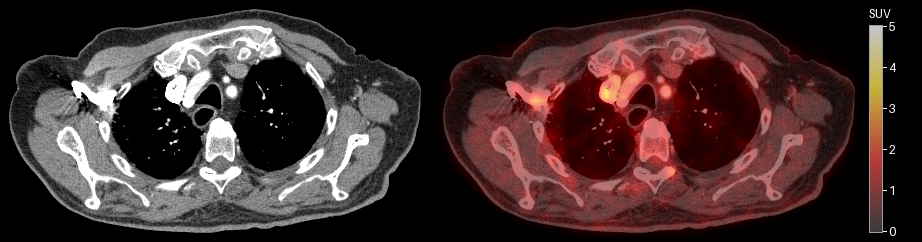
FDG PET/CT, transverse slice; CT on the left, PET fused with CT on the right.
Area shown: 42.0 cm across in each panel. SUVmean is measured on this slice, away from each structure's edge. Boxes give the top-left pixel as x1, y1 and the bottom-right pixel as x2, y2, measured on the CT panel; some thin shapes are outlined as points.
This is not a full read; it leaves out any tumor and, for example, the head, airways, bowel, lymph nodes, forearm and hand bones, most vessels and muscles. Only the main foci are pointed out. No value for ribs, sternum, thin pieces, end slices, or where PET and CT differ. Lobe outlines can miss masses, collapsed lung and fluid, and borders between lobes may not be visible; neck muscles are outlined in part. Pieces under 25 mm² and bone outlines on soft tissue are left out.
Chest.
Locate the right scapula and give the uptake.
Outline 67,125 78,134 90,166 99,174 127,182 145,197 146,204 127,185 110,179 95,183 94,192 99,205 89,207 85,202 91,194 89,184 75,159 60,149 56,141 59,132; mean SUV 1.1.
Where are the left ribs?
At x1=268 y1=45 x2=280 y2=56 and x1=307 y1=65 x2=323 y2=87 and x1=327 y1=111 x2=335 y2=133 and x1=296 y1=151 x2=321 y2=173.
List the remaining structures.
Right clavicle: x1=184 y1=53 x2=199 y2=68
Left clavicle: x1=238 y1=46 x2=250 y2=58
Right ribs: x1=154 y1=57 x2=166 y2=76 and x1=119 y1=83 x2=129 y2=98 and x1=101 y1=123 x2=109 y2=141 and x1=113 y1=156 x2=133 y2=176 and x1=164 y1=181 x2=182 y2=189
Right paraspinal muscles: x1=185 y1=180 x2=217 y2=201; mean SUV 1.3
Sternum: x1=186 y1=26 x2=245 y2=54
Upper lobe of the left lung: x1=234 y1=59 x2=324 y2=147; mean SUV 0.6
Left scapula: outline 353,134 365,134 368,141 352,150 338,177 338,188 347,194 344,198 337,199 332,193 332,184 318,177 303,182 280,197 286,188 314,174 324,176 334,171 342,162 348,139; mean SUV 0.9
Lower lobe of the left lung: x1=238 y1=133 x2=309 y2=170; mean SUV 0.6
Left paraspinal muscles: x1=227 y1=177 x2=257 y2=199; mean SUV 0.8
Vertebrae (parts of three levels): x1=210 y1=119 x2=232 y2=132 and x1=205 y1=133 x2=233 y2=161 and outline 231,166 240,168 240,173 231,178 221,192 212,181 201,175 201,170 208,174 224,174 and x1=202 y1=168 x2=210 y2=172; mean SUV 1.6
Upper lobe of the right lung: x1=113 y1=77 x2=200 y2=178; mean SUV 0.8
A focus of increased uptake lies in the chest, right of the midline, next to the upper lobe of the right lung, at x1=169 y1=90 x2=174 y2=97; SUV up to 3.4 here.